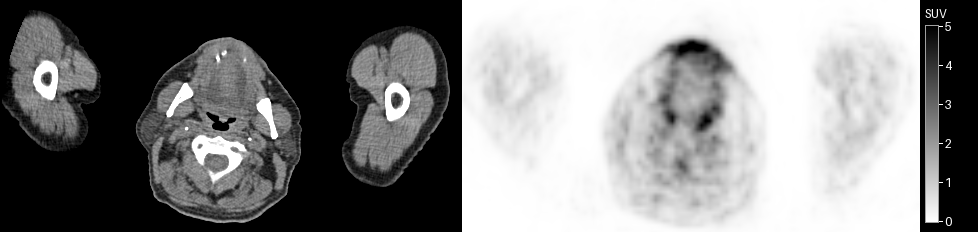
FDG PET/CT, axial slice; left: CT; right: PET, darker meaning more uptake.
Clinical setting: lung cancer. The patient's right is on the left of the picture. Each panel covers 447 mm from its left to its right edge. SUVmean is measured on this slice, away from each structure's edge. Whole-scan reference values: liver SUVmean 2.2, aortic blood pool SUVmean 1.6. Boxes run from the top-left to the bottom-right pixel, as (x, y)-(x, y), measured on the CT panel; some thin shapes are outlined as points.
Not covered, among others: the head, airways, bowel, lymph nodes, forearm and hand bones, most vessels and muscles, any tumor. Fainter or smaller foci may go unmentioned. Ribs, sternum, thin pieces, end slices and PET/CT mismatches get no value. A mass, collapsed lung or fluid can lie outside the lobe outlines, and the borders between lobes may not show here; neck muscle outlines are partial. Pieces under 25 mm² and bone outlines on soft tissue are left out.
Level of the upper cervical spine.
Structures:
- Left humerus: (385, 82)-(409, 121); SUVmean 0.6
- Right humerus: (34, 60)-(57, 99); SUVmean 0.7
- Cervical vertebra: (191, 135)-(249, 187); SUVmean 1.6
Increased uptake at the level of the upper neck, over 4 cm in front of the spine covers (205, 40)-(265, 73) (peak above SUV 5, the top of the scale). A focus of increased uptake lies at the level of the upper neck, left of the midline, in front of the spine, at (233, 102)-(257, 131); peak above SUV 5, the top of the scale. Focal uptake at the level of the upper neck, near the midline, in front of the spine, at (198, 93)-(215, 125): peak SUV 4.7 in this picture.